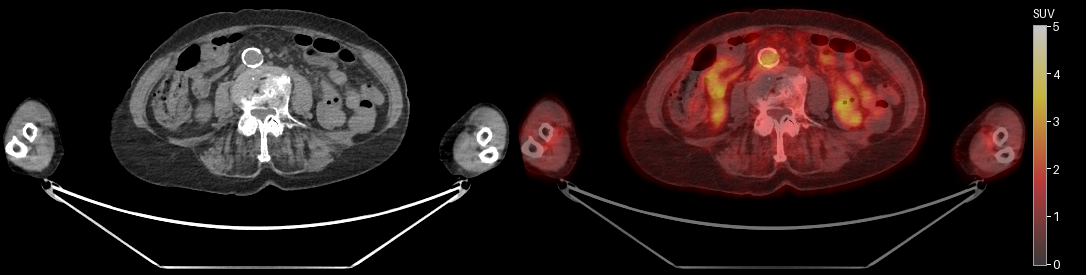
PET/CT with FDG, axial slice; CT on the left, PET fused with CT on the right.
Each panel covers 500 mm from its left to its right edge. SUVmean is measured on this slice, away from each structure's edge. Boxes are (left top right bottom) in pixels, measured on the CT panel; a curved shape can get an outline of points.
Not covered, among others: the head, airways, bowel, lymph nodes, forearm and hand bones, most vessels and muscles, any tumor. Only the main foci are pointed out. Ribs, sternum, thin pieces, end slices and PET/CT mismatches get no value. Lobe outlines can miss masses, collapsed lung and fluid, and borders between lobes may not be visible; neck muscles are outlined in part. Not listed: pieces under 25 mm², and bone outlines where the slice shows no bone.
Abdominal level.
Right kidney at (195 102 211 122). The aorta is at (241 48 262 65), SUVmean 2.7. Left deep back muscles, (271 131 329 172), SUVmean 1.0. Right deep back muscles (201 135 256 176): SUVmean 1.0. The left psoas is at (293 75 310 114), SUVmean 0.8. Right psoas (214 83 231 118): SUVmean 0.8. Vertebrae (parts of two levels), outline 280,77 288,78 290,82 287,112 304,126 285,126 279,133 276,122 269,118 265,135 269,159 261,161 258,158 261,153 258,121 263,123 276,111 270,107 250,109 254,119 246,125 245,133 238,131 238,124 244,113 244,103 262,95 266,83 and (246 120 256 134) and (268 120 278 135), SUVmean 1.7.